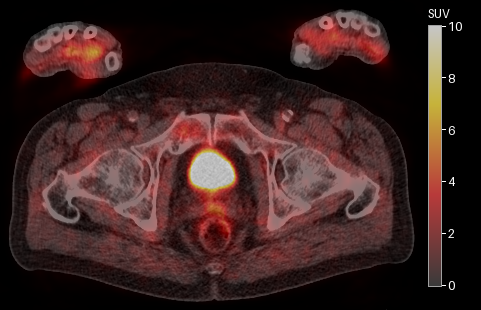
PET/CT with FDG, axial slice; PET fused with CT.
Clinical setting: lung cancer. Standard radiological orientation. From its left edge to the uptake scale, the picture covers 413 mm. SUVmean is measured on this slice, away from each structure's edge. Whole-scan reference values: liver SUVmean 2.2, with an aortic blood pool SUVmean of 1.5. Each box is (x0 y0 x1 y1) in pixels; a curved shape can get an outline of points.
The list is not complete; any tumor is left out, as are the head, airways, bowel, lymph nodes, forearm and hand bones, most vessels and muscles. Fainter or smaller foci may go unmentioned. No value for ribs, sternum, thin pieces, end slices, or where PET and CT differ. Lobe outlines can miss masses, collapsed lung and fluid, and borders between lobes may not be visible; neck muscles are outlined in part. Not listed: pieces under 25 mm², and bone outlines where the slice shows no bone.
Pelvic level.
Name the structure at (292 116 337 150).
Left iliopsoas, SUVmean 1.3.
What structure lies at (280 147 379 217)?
Left femur, SUVmean 0.8.
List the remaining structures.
Urinary bladder: (188 146 236 195); peak above SUV 10, the top of the scale
Left hip bone: outline 241,112 264,136 295,145 291,155 275,162 274,178 289,194 305,199 309,208 271,232 267,228 269,185 266,163 260,156 246,153 232,142 213,139 213,125 218,114 237,116; SUVmean 1.5
Right iliopsoas: (82 120 120 148); SUVmean 1.2
Coccyx or lowest sacrum: (210 263 218 273)
Right gluteus maximus: (32 219 192 282); SUVmean 1.0
Right femoral artery: (127 111 137 121)
Right hip bone: outline 181,112 187,116 208,116 209,138 196,142 182,153 167,153 162,157 158,163 155,230 146,232 116,212 113,206 135,196 149,184 149,163 145,159 139,161 132,146 160,136; SUVmean 1.8
Right femoral vein: (136 114 149 127)
Left femoral artery: (283 109 292 121)
Right femur: (42 148 143 222); SUVmean 0.8
Left gluteus maximus: (233 211 389 281); SUVmean 1.1
Left femoral vein: (273 112 285 130)
There is a focus of increased uptake in or next to an elbow, forearm or hand (peak SUV 6.3 in this picture), at (65 44 101 61). A focus of increased uptake lies in or next to an elbow, forearm or hand, at (330 34 336 39); peak SUV 4.4 in this picture.
There is increased uptake at (207 202 223 216) (peak SUV 5.1 in this picture).